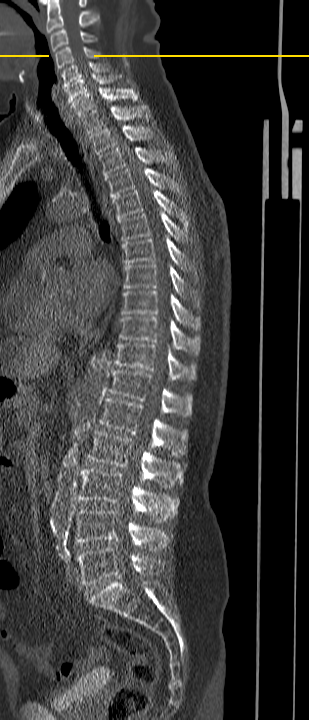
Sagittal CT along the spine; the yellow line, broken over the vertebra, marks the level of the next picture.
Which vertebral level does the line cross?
The line runs through the body of C4.
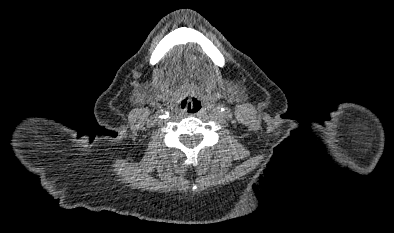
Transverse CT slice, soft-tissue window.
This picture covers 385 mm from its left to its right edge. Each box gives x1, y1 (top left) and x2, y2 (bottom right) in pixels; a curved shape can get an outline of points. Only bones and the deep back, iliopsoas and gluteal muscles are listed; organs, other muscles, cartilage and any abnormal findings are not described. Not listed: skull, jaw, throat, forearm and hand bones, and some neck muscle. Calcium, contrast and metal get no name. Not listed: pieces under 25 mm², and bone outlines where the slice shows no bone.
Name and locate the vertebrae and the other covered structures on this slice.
C4 vertebra: x1=164 y1=117 x2=218 y2=164